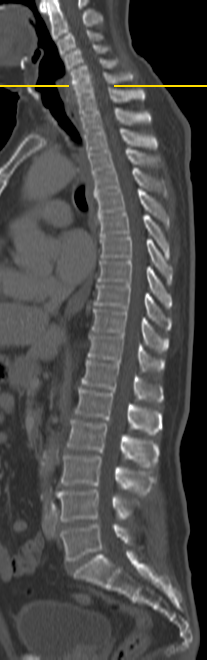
Sagittal CT along the spine; the yellow line, broken over the vertebra, marks the level of the next picture.
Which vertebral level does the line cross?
The slice is at C6.
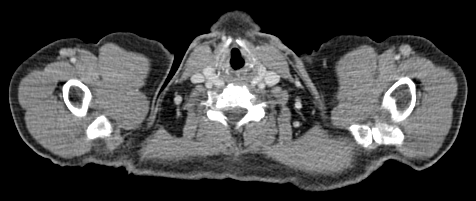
Transverse CT slice, soft-tissue window.
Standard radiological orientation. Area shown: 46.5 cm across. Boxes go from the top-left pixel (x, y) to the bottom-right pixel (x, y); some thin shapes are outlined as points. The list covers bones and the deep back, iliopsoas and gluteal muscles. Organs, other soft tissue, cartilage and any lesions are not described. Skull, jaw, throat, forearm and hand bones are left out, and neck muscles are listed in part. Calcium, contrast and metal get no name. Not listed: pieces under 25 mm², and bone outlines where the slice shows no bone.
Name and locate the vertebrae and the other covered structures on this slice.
| Structure | Location |
|---|---|
| C6 vertebra | outline (229, 87) (247, 90) (252, 107) (263, 104) (262, 117) (244, 121) (237, 128) (238, 122) (249, 112) (245, 106) (217, 106) (216, 97) (211, 99) (211, 105) (204, 105) (209, 92) (219, 95) and (208, 110) to (227, 125) |
| left clavicle | (349, 125) to (371, 145) |
| left humerus | (382, 77) to (415, 123) |
| right humerus | (63, 79) to (91, 117) |
| left scapula | (372, 119) to (402, 145) |
| right scapula | (86, 116) to (110, 139) |
| left deep back muscles (part) | (241, 122) to (271, 149) |
| right deep back muscles (part) | (197, 122) to (227, 148) |